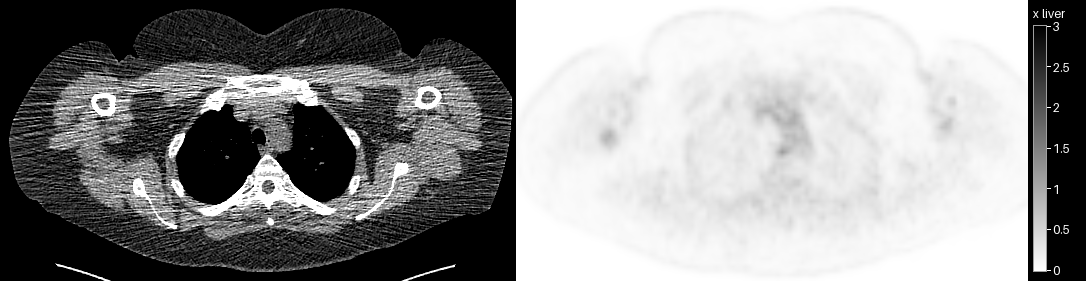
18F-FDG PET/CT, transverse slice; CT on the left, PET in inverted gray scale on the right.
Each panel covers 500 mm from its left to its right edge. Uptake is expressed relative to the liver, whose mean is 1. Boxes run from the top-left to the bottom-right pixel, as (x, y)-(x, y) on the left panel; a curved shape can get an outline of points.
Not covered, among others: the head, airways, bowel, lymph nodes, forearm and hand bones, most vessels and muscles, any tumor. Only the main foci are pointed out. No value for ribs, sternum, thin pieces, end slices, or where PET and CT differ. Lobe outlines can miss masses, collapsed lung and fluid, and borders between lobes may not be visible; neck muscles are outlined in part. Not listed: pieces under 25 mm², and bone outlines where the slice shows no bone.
The slice passes through the chest.
Anatomy and uptake:
Left upper lobe: (276, 106)-(354, 199); mean uptake 0.2 times the liver's
Right upper lobe: (178, 106)-(260, 202); mean uptake 0.2 times the liver's
Left deep back muscles: (274, 201)-(303, 222); mean uptake 0.3 times the liver's
Right deep back muscles: (232, 201)-(265, 223); mean uptake 0.3 times the liver's
Right clavicle: (234, 93)-(241, 98)
Left humerus: (415, 86)-(441, 108); mean uptake 0.3 times the liver's
Right humerus: (91, 93)-(115, 115); mean uptake 0.3 times the liver's
Left scapula: outline (397, 163) (405, 163) (407, 171) (394, 181) (390, 194) (382, 203) (367, 215) (357, 218) (358, 215) (368, 211) (388, 193)
Right scapula: outline (137, 178) (141, 179) (151, 204) (158, 215) (164, 221) (175, 226) (171, 227) (161, 221) (151, 204) (144, 197) (135, 194) (132, 186)
Sternum: (235, 75)-(289, 94)
Vertebrae (parts of two levels): (255, 156)-(282, 173) and (237, 177)-(299, 206); mean uptake 0.4 times the liver's
Right ribs: (201, 90)-(223, 112) and (169, 133)-(183, 157) and outline (250, 176) (253, 179) (251, 185) (235, 204) (213, 215) (200, 211) (204, 207) (215, 206) (226, 201) and (172, 181)-(183, 196)
Left ribs: (298, 81)-(317, 105) and (346, 129)-(359, 146) and outline (284, 175) (306, 196) (329, 209) (334, 209) (333, 211) (321, 214) (302, 203) (285, 186) and (349, 177)-(359, 194)